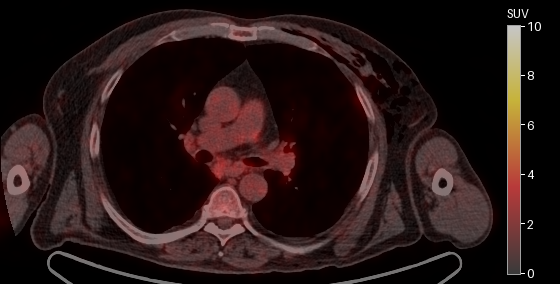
[18F]FDG PET/CT, transverse slice; fused image.
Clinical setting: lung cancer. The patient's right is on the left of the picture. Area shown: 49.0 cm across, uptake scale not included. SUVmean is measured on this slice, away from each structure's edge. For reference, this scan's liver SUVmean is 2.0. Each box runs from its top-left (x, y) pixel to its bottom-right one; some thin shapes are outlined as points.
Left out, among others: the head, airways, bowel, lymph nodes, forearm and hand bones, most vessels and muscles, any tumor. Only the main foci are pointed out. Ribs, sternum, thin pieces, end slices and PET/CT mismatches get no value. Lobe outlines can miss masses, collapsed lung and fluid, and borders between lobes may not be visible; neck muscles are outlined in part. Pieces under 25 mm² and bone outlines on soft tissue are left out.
Thoracic level.
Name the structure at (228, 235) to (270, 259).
Left deep back muscles, SUVmean 0.7.
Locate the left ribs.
At (309, 43) to (328, 56) and (357, 86) to (373, 121) and outline (375, 154) (377, 157) (373, 179) (367, 193) (360, 201) (358, 191) (369, 162) and (242, 214) to (314, 251).
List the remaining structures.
Vertebrae (parts of two levels): (206, 188) to (243, 217) and (208, 223) to (216, 227) and (204, 226) to (243, 244); SUVmean 1.9
Right lower lobe: (103, 142) to (214, 231); SUVmean 0.3, well below the liver
Right upper lobe: (101, 40) to (243, 159); SUVmean 0.4, well below the liver
Left upper lobe: (246, 45) to (367, 167); SUVmean 0.4, well below the liver
Right humerus: (7, 164) to (28, 194); SUVmean 0.9
Left lower lobe: (252, 163) to (364, 238); SUVmean 0.4, well below the liver
Aorta: (206, 86) to (239, 121) and (238, 172) to (268, 202); SUVmean 1.8, similar to the liver
Left humerus: (432, 168) to (452, 195); SUVmean 0.6
Right ribs: (157, 31) to (179, 45) and (101, 71) to (120, 101) and (91, 126) to (99, 157) and outline (103, 198) (124, 222) (146, 234) (183, 230) (196, 223) (204, 210) (207, 219) (198, 229) (173, 240) (143, 242) (115, 221)
Sternum: (226, 25) to (259, 40)
Pulmonary artery: (197, 100) to (262, 150) and (258, 148) to (294, 171); SUVmean 1.8, similar to the liver
Right deep back muscles: (175, 234) to (216, 256); SUVmean 0.8
Focal uptake in the chest, near the midline, at (216, 161) to (224, 176): peak SUV 3.2 in this picture.